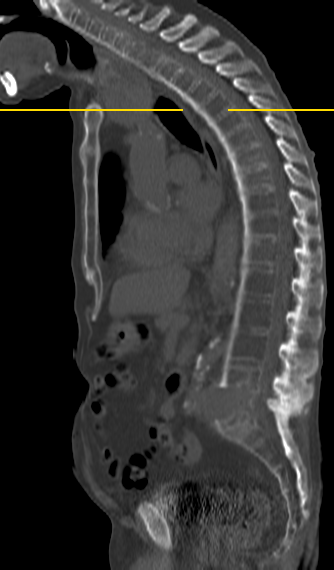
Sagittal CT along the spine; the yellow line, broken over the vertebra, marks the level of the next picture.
The slice is at T5.
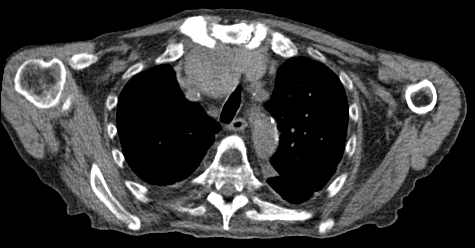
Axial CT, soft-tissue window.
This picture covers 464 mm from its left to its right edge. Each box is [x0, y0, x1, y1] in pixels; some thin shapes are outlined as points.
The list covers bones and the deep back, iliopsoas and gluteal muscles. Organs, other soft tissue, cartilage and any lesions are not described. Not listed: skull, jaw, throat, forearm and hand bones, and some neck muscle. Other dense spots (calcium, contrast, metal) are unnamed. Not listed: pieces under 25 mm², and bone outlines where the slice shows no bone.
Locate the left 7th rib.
At [255, 201, 310, 219].
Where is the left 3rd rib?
At [340, 74, 351, 88].
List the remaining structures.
Right deep back muscles: [191, 208, 220, 227]
Right 6th rib: [126, 181, 146, 201] and [192, 175, 203, 183]
Right 1st rib: [157, 44, 182, 62]
Left humerus: [405, 79, 436, 112]
Part of T6: outline 212,192 219,195 226,205 231,205 238,195 247,198 245,204 231,212 227,228 224,228 220,209 209,201 208,197 and [215, 174, 242, 190]
Right 4th rib: [109, 125, 116, 137]
Right scapula: outline 93,162 112,196 126,212 139,219 137,228 130,227 97,195 90,179 and [72, 54, 94, 67] and [61, 96, 71, 110]
Left deep back muscles: [232, 214, 260, 230]
Right 5th rib: [114, 149, 123, 167]
Part of T7: [246, 211, 257, 217] and [192, 206, 203, 213]
T5 vertebra: [212, 135, 250, 171]
Left 2nd rib: [309, 49, 323, 59]
Left 1st rib: [272, 33, 296, 56]
Left scapula: [318, 219, 333, 231]
Sternum: [209, 23, 253, 43]
Right 2nd rib: [123, 63, 142, 76]
Right clavicle: [178, 17, 214, 46]
Left 4th rib: [349, 105, 357, 120]
Left 5th rib: [346, 137, 354, 156]
Left 6th rib: [328, 175, 345, 196] and [256, 180, 261, 186]
Left clavicle: [245, 22, 269, 48]
Right 3rd rib: [107, 97, 116, 110]
Right humerus: [14, 58, 65, 108]